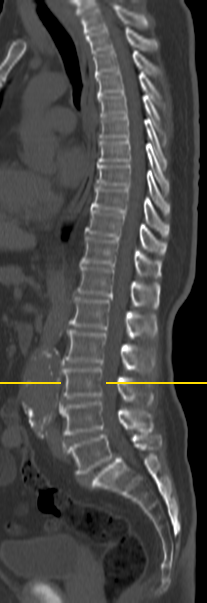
Sagittal CT along the spine; the yellow line, broken over the vertebra, marks the level of the next picture.
The line runs through the body of L3.
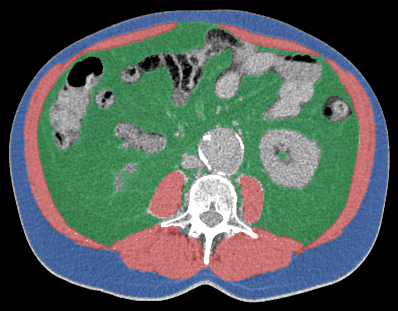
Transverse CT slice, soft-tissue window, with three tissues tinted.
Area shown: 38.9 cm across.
Cross-sectional areas at the third lumbar vertebra:
Green: visceral fat, 321 cm²
Red: skeletal muscle, 161 cm²
Blue: subcutaneous fat, 173 cm²